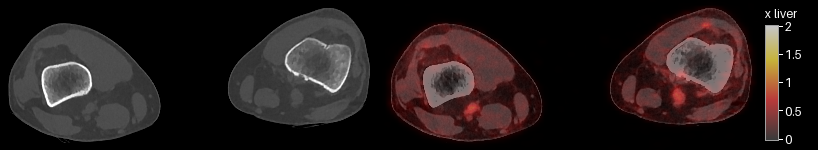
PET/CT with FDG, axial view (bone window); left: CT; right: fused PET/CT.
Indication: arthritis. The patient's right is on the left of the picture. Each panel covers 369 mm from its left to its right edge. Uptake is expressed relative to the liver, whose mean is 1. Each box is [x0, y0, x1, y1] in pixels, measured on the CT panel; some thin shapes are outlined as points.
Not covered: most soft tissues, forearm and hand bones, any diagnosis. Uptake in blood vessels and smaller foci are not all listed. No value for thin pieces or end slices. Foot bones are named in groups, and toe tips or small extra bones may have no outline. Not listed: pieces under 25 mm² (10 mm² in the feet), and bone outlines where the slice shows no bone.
The slice passes through the thighs.
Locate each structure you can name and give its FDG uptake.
| Structure | Location | Uptake |
|---|---|---|
| left femur | [284, 36, 352, 92] | mean uptake 0.1 times the liver's |
| right femur | [41, 60, 92, 106] | mean uptake 0.1 times the liver's |